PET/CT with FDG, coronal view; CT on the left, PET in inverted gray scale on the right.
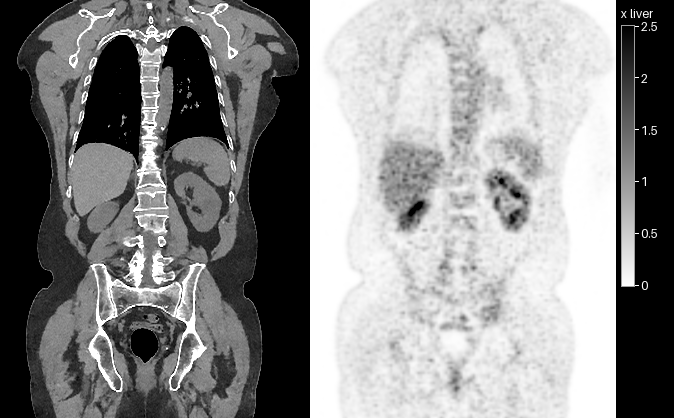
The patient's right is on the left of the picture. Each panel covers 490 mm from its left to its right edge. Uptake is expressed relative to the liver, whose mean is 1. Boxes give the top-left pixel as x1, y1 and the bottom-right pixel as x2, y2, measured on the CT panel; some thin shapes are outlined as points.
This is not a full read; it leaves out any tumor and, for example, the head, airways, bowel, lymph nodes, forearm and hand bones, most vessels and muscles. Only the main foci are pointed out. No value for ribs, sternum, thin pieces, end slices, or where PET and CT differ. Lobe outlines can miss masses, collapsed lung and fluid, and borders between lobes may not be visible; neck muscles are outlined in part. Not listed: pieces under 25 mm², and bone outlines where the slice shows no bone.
The plane lies in the back part of the trunk.
Left kidney, x1=174 y1=171 x2=220 y2=231, mean uptake 1.4 times the liver's. Right kidney, x1=86 y1=201 x2=118 y2=231, mean uptake 1.9 times the liver's. Liver, x1=71 y1=141 x2=132 y2=216, mean uptake on this slice 1.1 times the whole liver's mean. Left lower lobe x1=166 y1=63 x2=227 y2=148: mean uptake 0.3 times the liver's. Right lower lobe x1=76 y1=50 x2=140 y2=158: mean uptake 0.2 times the liver's. Left upper lobe, x1=164 y1=25 x2=211 y2=69, mean uptake 0.2 times the liver's. Right upper lobe, x1=98 y1=34 x2=135 y2=59, mean uptake 0.2 times the liver's. Spleen x1=172 y1=136 x2=229 y2=184: mean uptake 0.8 times the liver's. The aorta is at x1=158 y1=65 x2=173 y2=130, mean uptake 0.8 times the liver's. Left deep back muscles, x1=154 y1=1 x2=170 y2=29, mean uptake 0.3 times the liver's. Right deep back muscles x1=128 y1=6 x2=146 y2=30: mean uptake 0.4 times the liver's. Left gluteus maximus x1=210 y1=307 x2=248 y2=417: mean uptake 0.3 times the liver's. The right gluteus maximus is at x1=42 y1=300 x2=81 y2=417, mean uptake 0.3 times the liver's. Left gluteus medius x1=197 y1=272 x2=228 y2=353: mean uptake 0.2 times the liver's. Right gluteus medius x1=76 y1=269 x2=96 y2=321: mean uptake 0.2 times the liver's. Left gluteus minimus at x1=200 y1=329 x2=211 y2=342. Left psoas x1=167 y1=196 x2=187 y2=253: mean uptake 0.3 times the liver's. Right psoas x1=114 y1=198 x2=133 y2=237: mean uptake 0.3 times the liver's. The left ilium, acetabulum and ischium are at x1=169 y1=262 x2=206 y2=391, mean uptake 0.4 times the liver's. Right ilium, acetabulum and ischium x1=85 y1=262 x2=122 y2=391: mean uptake 0.4 times the liver's. The sacrum is at x1=109 y1=279 x2=180 y2=316, mean uptake 0.5 times the liver's. Left scapula outline 219,3 227,3 227,7 225,9 223,9 221,11 221,12 219,13 217,13 215,15 215,19 217,21 218,21 219,23 225,26 225,27 227,29 227,32 229,33 229,44 231,46 232,46 233,48 235,48 236,49 236,53 234,54 231,58 230,58 230,56 228,55 228,34 227,33 227,31 223,27 223,26 220,24 217,24 216,23 216,21 214,20 212,16 208,13 203,13 202,12 199,12 198,10 193,10 191,9 191,6 192,6 192,7 195,10 199,10 200,11 203,11 204,13 208,13 209,11 212,11 214,9 215,9 216,8 216,5: mean uptake 0.5 times the liver's. The right scapula is at outline 79,9 89,10 90,13 95,15 106,14 109,10 112,10 112,12 108,15 97,17 92,21 89,28 80,34 77,60 74,65 71,65 69,55 74,53 78,47 76,39 79,33 90,24 90,19 79,13, mean uptake 0.4 times the liver's. Vertebrae (parts of 18 levels) x1=146 y1=3 x2=150 y2=8 and x1=148 y1=15 x2=152 y2=22 and x1=145 y1=25 x2=158 y2=32 and x1=134 y1=29 x2=165 y2=39 and x1=139 y1=48 x2=160 y2=62 and x1=140 y1=63 x2=158 y2=77 and x1=140 y1=79 x2=157 y2=92 and x1=142 y1=94 x2=157 y2=107 and x1=142 y1=110 x2=155 y2=122 and x1=143 y1=125 x2=154 y2=130 and x1=141 y1=135 x2=150 y2=137 and x1=143 y1=140 x2=154 y2=154 and x1=140 y1=156 x2=155 y2=169 and x1=137 y1=170 x2=164 y2=185 and x1=134 y1=190 x2=166 y2=208 and x1=137 y1=213 x2=166 y2=231 and x1=125 y1=235 x2=141 y2=246 and x1=158 y1=235 x2=165 y2=244 and x1=128 y1=250 x2=143 y2=268 and x1=153 y1=250 x2=171 y2=266 and x1=121 y1=258 x2=125 y2=261 and x1=121 y1=265 x2=140 y2=279 and x1=153 y1=265 x2=174 y2=281: mean uptake 0.7 times the liver's. Right ribs at outline 125,29 132,31 132,35 130,37 127,34 116,34 100,45 98,49 98,44 105,36 113,33 114,31 and x1=136 y1=44 x2=141 y2=54 and x1=89 y1=58 x2=96 y2=69 and x1=83 y1=75 x2=90 y2=85 and x1=81 y1=91 x2=87 y2=103 and x1=79 y1=110 x2=83 y2=122 and x1=73 y1=131 x2=78 y2=143 and x1=68 y1=155 x2=72 y2=165 and x1=67 y1=185 x2=70 y2=195. Left ribs: x1=167 y1=29 x2=172 y2=37 and x1=200 y1=35 x2=210 y2=48 and x1=161 y1=44 x2=165 y2=54 and x1=209 y1=56 x2=215 y2=68 and x1=214 y1=76 x2=219 y2=87 and x1=218 y1=93 x2=223 y2=105 and x1=220 y1=113 x2=226 y2=125 and x1=226 y1=135 x2=232 y2=148 and x1=230 y1=159 x2=235 y2=172 and x1=229 y1=191 x2=233 y2=202.
On PET there is increased uptake at x1=189 y1=178 x2=195 y2=185, x1=200 y1=189 x2=210 y2=197 and x1=200 y1=214 x2=205 y2=223, in or next to the left kidney (brightest of these: peak above 2.5 times the liver's mean, the top of the scale). Increased uptake in or close to the right kidney lies at x1=97 y1=201 x2=113 y2=217; peak above 2.5 times the liver's mean, the top of the scale.